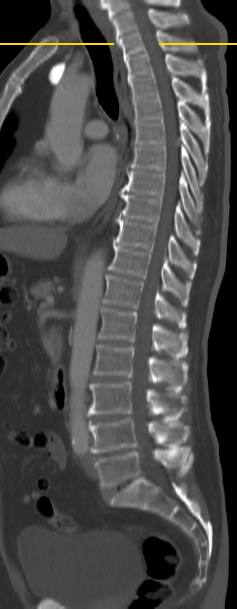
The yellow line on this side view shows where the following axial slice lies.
Level: T2.
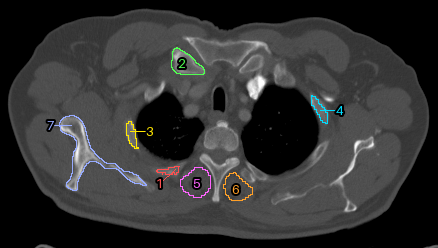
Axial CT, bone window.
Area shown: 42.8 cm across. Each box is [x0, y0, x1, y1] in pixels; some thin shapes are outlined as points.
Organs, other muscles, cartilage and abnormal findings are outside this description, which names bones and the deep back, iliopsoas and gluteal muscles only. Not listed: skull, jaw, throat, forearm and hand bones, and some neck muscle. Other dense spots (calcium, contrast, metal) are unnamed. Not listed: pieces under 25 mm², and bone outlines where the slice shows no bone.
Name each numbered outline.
1: right rib 3
2: right clavicle
3: right rib 2
4: left rib 2
5: right paraspinal muscles
6: left paraspinal muscles
7: right scapula
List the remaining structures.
T2: [203, 121, 238, 151] and outline 203,153 216,164 222,164 226,159 239,161 238,165 222,176 218,200 213,200 213,175 200,160
Part of T3: [240, 169, 255, 182]
Left rib 1: [273, 65, 285, 83] and [264, 47, 269, 54]
Left rib 3: [300, 141, 327, 172] and [248, 164, 270, 180]
Right rib 1: [145, 81, 164, 100]
Sternum: [186, 37, 261, 67]
Left clavicle: [238, 52, 266, 75]
Left scapula: outline 368,136 373,138 374,145 358,153 353,169 344,179 345,194 356,206 352,211 346,211 342,189 328,184 347,168 354,142 and [275, 183, 326, 202]